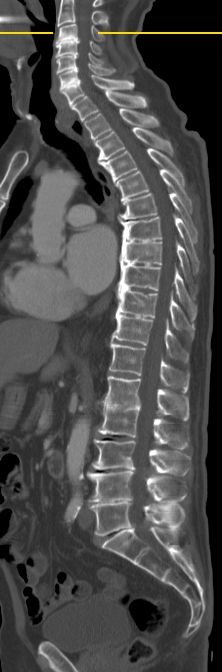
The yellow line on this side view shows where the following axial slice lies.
The line runs through the body of C3.
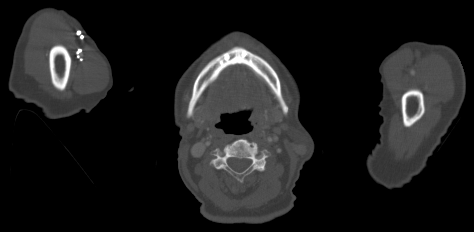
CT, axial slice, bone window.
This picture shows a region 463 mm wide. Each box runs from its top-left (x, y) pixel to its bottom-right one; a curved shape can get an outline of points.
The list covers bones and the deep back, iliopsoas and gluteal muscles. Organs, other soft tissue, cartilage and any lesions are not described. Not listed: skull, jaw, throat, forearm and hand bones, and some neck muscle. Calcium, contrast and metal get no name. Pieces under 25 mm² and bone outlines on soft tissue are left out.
The C3 vertebra is at (211, 139) to (270, 182). Left humerus: (401, 87) to (424, 127). Right humerus: (49, 42) to (71, 91).